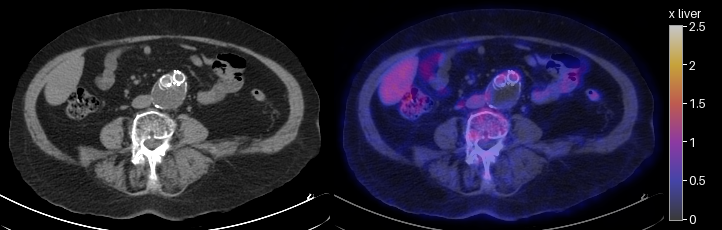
FDG PET/CT, transverse slice; left: CT; right: fused PET/CT.
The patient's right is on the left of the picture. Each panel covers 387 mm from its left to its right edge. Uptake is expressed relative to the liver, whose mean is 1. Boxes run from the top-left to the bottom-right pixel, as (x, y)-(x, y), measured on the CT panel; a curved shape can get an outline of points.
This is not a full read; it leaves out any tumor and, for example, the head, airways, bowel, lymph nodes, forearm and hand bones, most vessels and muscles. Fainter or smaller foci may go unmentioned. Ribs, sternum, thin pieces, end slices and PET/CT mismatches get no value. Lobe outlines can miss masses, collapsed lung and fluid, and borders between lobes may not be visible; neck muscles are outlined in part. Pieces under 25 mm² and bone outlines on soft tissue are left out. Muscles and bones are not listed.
Abdomen.
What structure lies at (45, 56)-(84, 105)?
Liver, here 1.0 times the whole liver's mean.
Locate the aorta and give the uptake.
At (151, 76)-(185, 108); about 0.3 x liver.
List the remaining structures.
IVC: (132, 95)-(150, 107)